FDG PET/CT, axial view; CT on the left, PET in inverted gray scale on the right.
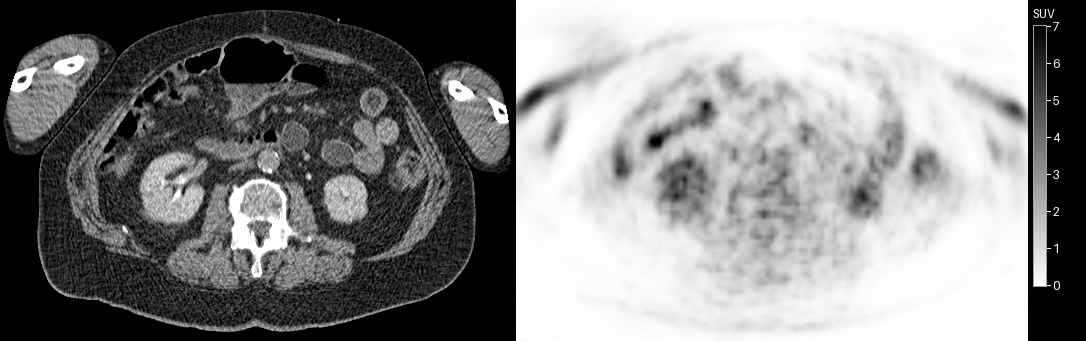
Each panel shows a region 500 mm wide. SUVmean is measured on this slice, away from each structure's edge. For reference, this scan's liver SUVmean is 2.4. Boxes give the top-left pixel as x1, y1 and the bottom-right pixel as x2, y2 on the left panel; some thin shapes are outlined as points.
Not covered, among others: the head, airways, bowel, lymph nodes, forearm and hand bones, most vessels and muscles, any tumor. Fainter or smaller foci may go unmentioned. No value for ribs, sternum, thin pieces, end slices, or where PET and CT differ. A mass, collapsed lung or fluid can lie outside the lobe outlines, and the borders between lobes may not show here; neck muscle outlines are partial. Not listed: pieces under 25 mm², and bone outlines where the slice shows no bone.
The slice passes through the abdomen.
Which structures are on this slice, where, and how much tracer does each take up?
The left kidney is at x1=324 y1=175 x2=367 y2=222, SUVmean 3.6, above the liver. Right kidney, x1=140 y1=152 x2=203 y2=223, SUVmean 3.6, above the liver. Liver at x1=115 y1=158 x2=130 y2=174. Aorta x1=257 y1=149 x2=279 y2=171: SUVmean 2.9, above the liver. The inferior vena cava is at x1=234 y1=160 x2=250 y2=168. Left deep back muscles x1=268 y1=243 x2=344 y2=287: SUVmean 1.2. The right deep back muscles are at x1=174 y1=244 x2=248 y2=287, SUVmean 1.3. Left psoas x1=289 y1=184 x2=316 y2=230: SUVmean 1.8. Right psoas, x1=204 y1=186 x2=227 y2=231, SUVmean 2.6. Vertebrae (parts of two levels), x1=231 y1=180 x2=296 y2=248 and outline 248,235 251,237 253,235 257,249 262,249 264,241 270,240 271,237 277,244 276,248 260,254 259,276 252,274 254,252 250,248 241,247 241,243 and x1=303 y1=237 x2=310 y2=240, SUVmean 2.8.
Increased uptake in or close to the left kidney lies at x1=337 y1=185 x2=354 y2=208; peak SUV 6.0 in this picture. On PET there is increased uptake at x1=147 y1=157 x2=178 y2=201, x1=176 y1=185 x2=188 y2=193 and x1=178 y1=167 x2=189 y2=181, in or next to the right kidney (brightest of these: peak SUV 6.3 in this picture).
There is a focus of increased uptake in or next to an elbow, forearm or hand (peak SUV 6.4 in this picture), at x1=1 y1=86 x2=39 y2=111. Focal uptake in or next to an elbow, forearm or hand, at x1=489 y1=103 x2=505 y2=116: peak SUV 5.5 in this picture.
There is also increased uptake at x1=131 y1=128 x2=156 y2=148, x1=176 y1=101 x2=196 y2=124, x1=397 y1=157 x2=409 y2=176 and x1=411 y1=155 x2=415 y2=162 (brightest of these: peak above SUV 7, the top of the scale), outside the named organs. Uptake is also increased at x1=99 y1=153 x2=112 y2=176 (peak SUV 5.8 in this picture).